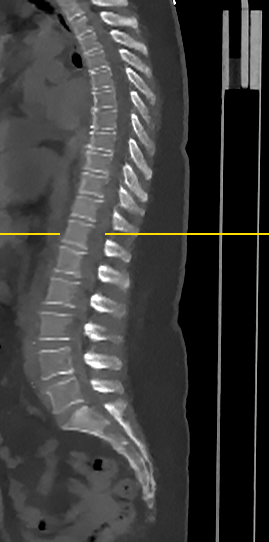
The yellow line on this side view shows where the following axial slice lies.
The slice is at T12.
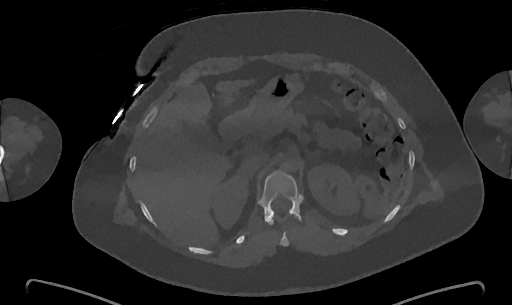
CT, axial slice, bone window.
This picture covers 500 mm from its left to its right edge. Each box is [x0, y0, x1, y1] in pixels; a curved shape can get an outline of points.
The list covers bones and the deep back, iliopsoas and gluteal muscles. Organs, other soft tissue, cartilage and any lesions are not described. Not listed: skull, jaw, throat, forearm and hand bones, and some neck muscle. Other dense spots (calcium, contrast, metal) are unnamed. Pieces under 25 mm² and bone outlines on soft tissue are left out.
On this slice:
Part of T11: [281, 237, 287, 244]
T12: [261, 170, 301, 224]
Left rib 7: [374, 89, 387, 101]
Left rib 8: [398, 119, 405, 128]
Left rib 9: [409, 151, 414, 170]
Left rib 10: [383, 206, 399, 222]
Left rib 11: [332, 228, 347, 235]
Right rib 7: [143, 109, 156, 127]
Right rib 8: [131, 157, 136, 171]
Right rib 9: [140, 203, 157, 227]
Right rib 10: [189, 248, 213, 253]
Right rib 11: [236, 235, 244, 243]
Right humerus: [0, 145, 3, 163]
Left paraspinal muscles: [291, 219, 347, 253]
Right paraspinal muscles: [223, 225, 277, 264]